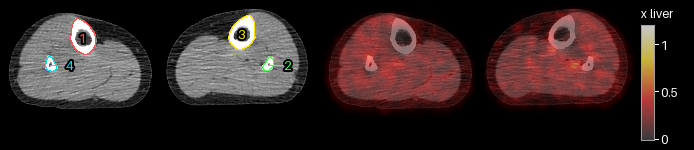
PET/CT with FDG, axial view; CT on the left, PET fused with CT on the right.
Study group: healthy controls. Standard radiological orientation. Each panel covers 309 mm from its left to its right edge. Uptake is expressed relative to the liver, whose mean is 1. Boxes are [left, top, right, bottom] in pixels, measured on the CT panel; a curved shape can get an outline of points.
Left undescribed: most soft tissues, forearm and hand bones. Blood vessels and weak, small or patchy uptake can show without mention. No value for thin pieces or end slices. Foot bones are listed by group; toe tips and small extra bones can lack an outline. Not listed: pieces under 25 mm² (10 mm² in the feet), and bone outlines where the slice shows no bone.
Lower legs.
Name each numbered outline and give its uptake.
1: right tibia, mean uptake 0.1 times the liver's
2: left fibula
3: left tibia, mean uptake 0.1 times the liver's
4: right fibula